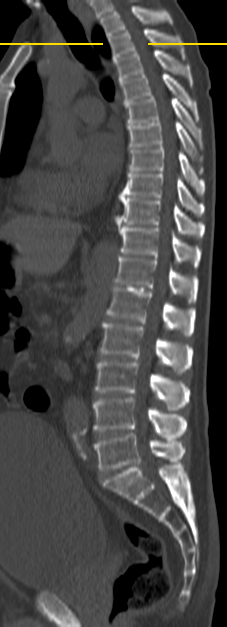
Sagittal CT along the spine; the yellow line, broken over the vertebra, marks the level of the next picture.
The slice is at T3.
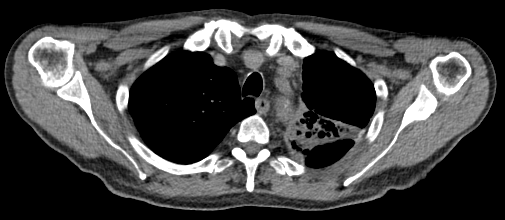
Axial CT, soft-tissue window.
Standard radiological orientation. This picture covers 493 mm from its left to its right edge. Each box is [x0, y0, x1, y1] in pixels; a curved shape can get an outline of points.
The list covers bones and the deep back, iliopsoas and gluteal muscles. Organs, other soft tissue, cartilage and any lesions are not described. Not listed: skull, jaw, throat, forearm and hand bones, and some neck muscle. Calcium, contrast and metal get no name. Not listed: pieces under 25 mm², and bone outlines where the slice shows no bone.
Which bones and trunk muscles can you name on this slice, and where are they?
Structures:
T3: [238, 115, 268, 143] and outline 232,150 243,153 249,159 256,158 258,153 263,155 268,152 267,157 260,161 254,170 253,188 247,188 246,166 232,154
Part of T4: [215, 159, 231, 171] and [271, 161, 283, 172] and [234, 149, 243, 152] and [260, 150, 267, 154]
Left rib 1: [292, 35, 314, 57]
Left rib 2: [335, 50, 354, 64]
Left rib 3: [375, 81, 387, 98]
Left rib 4: [279, 157, 304, 174] and [368, 113, 382, 141]
Right rib 1: [184, 32, 206, 51]
Right rib 2: [144, 49, 166, 68]
Right rib 3: [117, 85, 128, 112]
Right rib 4: outline 132,138 155,155 178,166 190,166 219,155 211,171 175,174 144,158 132,144
Sternum: [225, 21, 277, 39]
Left clavicle: [267, 32, 283, 54]
Right clavicle: [213, 24, 231, 51]
Left humerus: [430, 52, 471, 97]
Right humerus: [28, 37, 74, 87]
Left scapula: outline 422,85 436,98 433,111 426,118 407,124 382,156 345,184 349,177 360,172 390,144
Right scapula: outline 75,71 80,73 87,90 96,124 131,157 144,173 143,178 127,156 99,132 78,104 58,94 55,87 65,84
Left paraspinal muscles: [257, 166, 288, 189]
Right paraspinal muscles: [214, 164, 245, 188]